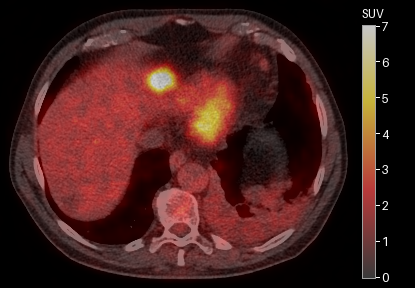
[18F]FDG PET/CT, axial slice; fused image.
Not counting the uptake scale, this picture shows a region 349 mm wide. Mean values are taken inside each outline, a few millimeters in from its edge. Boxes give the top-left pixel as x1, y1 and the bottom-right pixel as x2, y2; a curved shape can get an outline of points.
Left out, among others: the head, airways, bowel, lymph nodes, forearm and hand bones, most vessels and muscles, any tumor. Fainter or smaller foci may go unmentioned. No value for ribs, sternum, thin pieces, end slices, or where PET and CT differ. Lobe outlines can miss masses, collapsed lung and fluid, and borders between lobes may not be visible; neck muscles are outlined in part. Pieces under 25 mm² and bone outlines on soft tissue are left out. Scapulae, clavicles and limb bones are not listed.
Lower chest and upper abdomen.
Structures:
Liver: x1=35 y1=49 x2=180 y2=218 and x1=173 y1=69 x2=184 y2=85; SUVmean 2.0
Left lower lobe: x1=268 y1=111 x2=321 y2=201 and x1=214 y1=128 x2=251 y2=201 and x1=239 y1=207 x2=247 y2=214; SUVmean 0.6
Right lower lobe: outline 152,148 163,148 163,152 168,153 168,181 164,181 163,185 155,190 155,197 151,198 151,226 148,226 147,231 139,235 138,239 131,239 130,243 94,243 93,239 85,239 84,235 77,235 73,227 69,226 64,218 56,218 56,211 48,206 48,198 51,198 51,201 55,202 55,210 59,211 60,215 64,215 65,219 76,219 77,223 97,223 98,219 109,219 110,215 114,214 114,207 123,206 123,198 127,197 127,186 131,185 131,173 135,172 135,161 143,157 144,153 151,153; SUVmean 0.6
Right middle lobe: x1=40 y1=65 x2=68 y2=106
Left upper lobe: x1=268 y1=53 x2=313 y2=118; SUVmean 0.5
Spleen: x1=252 y1=186 x2=267 y2=197
Myocardium: x1=192 y1=80 x2=236 y2=139; SUVmean 4.5
Right ventricle: x1=166 y1=71 x2=217 y2=113
Aorta: x1=177 y1=161 x2=209 y2=189; SUVmean 1.7
Inferior vena cava: x1=139 y1=128 x2=163 y2=147; SUVmean 1.0
Left deep back muscles: x1=185 y1=248 x2=238 y2=268; SUVmean 0.8
Right deep back muscles: x1=127 y1=248 x2=176 y2=268; SUVmean 0.8
Vertebrae (parts of two levels): x1=149 y1=189 x2=211 y2=253 and x1=178 y1=249 x2=183 y2=264; SUVmean 1.9
Right ribs: x1=35 y1=83 x2=46 y2=114 and x1=34 y1=158 x2=43 y2=188 and x1=58 y1=222 x2=99 y2=248 and x1=125 y1=239 x2=143 y2=250
Left ribs: x1=278 y1=40 x2=294 y2=61 and x1=317 y1=95 x2=327 y2=136 and x1=314 y1=168 x2=323 y2=194 and x1=254 y1=229 x2=291 y2=251 and x1=212 y1=236 x2=231 y2=249